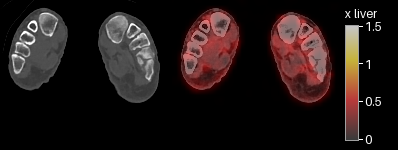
FDG PET/CT, axial slice (bone window); CT on the left, PET fused with CT on the right.
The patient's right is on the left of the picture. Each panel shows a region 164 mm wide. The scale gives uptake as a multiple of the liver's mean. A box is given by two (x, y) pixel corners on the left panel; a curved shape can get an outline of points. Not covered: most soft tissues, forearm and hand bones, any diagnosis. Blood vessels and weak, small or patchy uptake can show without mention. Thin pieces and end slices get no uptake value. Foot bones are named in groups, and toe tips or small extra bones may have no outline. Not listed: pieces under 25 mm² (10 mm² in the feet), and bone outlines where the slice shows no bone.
The slice passes through the ankles or feet.
[{"structure": "left metatarsal bones", "location": "(106, 14)-(154, 79)", "uptake": "mean uptake 0.2 times the liver's"}, {"structure": "right metatarsal bones", "location": "(12, 11)-(57, 73)", "uptake": "mean uptake 0.2 times the liver's"}]